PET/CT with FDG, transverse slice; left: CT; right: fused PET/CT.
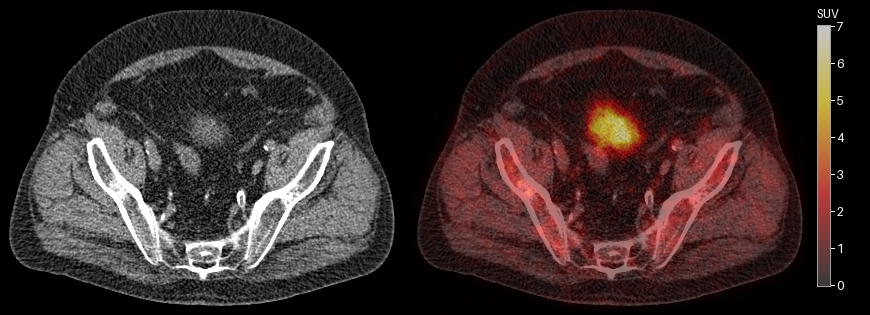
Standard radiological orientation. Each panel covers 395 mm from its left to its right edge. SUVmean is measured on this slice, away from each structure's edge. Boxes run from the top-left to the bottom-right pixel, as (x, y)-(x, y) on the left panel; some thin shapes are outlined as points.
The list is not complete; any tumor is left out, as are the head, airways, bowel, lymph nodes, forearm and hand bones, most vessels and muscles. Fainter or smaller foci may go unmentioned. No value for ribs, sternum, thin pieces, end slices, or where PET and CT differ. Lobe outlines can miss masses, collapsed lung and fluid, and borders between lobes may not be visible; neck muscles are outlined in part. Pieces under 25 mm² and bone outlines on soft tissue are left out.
Pelvic level.
| Structure | Location | Uptake |
|---|---|---|
| left iliac artery | (264, 141)-(274, 150) | - |
| right iliac artery | (144, 136)-(154, 153) | - |
| left iliac vein | (252, 159)-(262, 173) | - |
| right iliac vein | (148, 150)-(160, 169) | - |
| right paraspinal muscles | (175, 270)-(194, 277) | - |
| left gluteus maximus | (257, 241)-(357, 280) | mean SUV 0.7 |
| right gluteus maximus | outline (41, 224) (59, 228) (75, 238) (137, 254) (150, 265) (157, 278) (154, 281) (135, 280) (123, 273) (47, 249) (38, 238) | mean SUV 0.8 |
| left gluteus medius | (283, 156)-(374, 240) | mean SUV 1.0 |
| right gluteus medius | (34, 147)-(123, 233) | mean SUV 1.1 |
| left gluteus minimus | outline (337, 147) (347, 147) (353, 154) (351, 160) (324, 192) (304, 206) (298, 206) (298, 202) (321, 180) (332, 151) | mean SUV 0.9 |
| right gluteus minimus | outline (71, 139) (82, 145) (86, 167) (111, 197) (113, 209) (107, 209) (94, 200) (75, 180) (67, 146) | mean SUV 1.0 |
| left iliopsoas muscle | (266, 125)-(328, 187) | mean SUV 1.3 |
| right iliopsoas muscle | (84, 121)-(143, 183) | mean SUV 1.2 |
| left iliac bone | outline (329, 141) (333, 146) (316, 186) (291, 207) (267, 252) (256, 266) (248, 267) (248, 245) (257, 202) (264, 194) (287, 184) (303, 166) (312, 147) | mean SUV 1.8 |
| right iliac bone | outline (94, 137) (102, 141) (119, 172) (139, 191) (147, 205) (156, 236) (156, 252) (151, 263) (127, 227) (117, 202) (95, 180) (87, 153) (87, 144) | mean SUV 1.9 |
| sacrum | outline (255, 205) (250, 238) (245, 245) (247, 258) (234, 269) (215, 270) (201, 278) (199, 273) (187, 267) (171, 267) (160, 261) (152, 214) (157, 227) (171, 239) (174, 255) (183, 259) (189, 242) (230, 238) (246, 224) | mean SUV 1.1 |
Further areas of uptake in the abdomen or pelvis: (184, 110)-(223, 144); SUV up to 6.1 here.